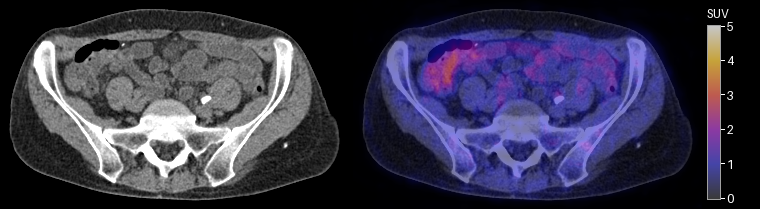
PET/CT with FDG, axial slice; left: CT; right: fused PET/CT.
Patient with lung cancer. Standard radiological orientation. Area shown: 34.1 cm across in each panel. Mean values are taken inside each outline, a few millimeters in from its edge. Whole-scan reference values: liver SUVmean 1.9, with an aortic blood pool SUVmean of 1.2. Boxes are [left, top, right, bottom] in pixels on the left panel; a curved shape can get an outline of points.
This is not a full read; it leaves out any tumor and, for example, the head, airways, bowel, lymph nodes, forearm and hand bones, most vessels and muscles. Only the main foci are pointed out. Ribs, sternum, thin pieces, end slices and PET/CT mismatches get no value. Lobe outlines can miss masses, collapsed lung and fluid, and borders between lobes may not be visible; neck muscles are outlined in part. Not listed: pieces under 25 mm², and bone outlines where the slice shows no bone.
The slice passes through the pelvis.
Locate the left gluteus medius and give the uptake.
Outline 298,71 306,75 309,83 308,106 303,117 291,131 254,160 241,165 239,155 261,124 290,96; SUVmean about 0.7.
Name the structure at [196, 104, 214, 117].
Left iliac vein.
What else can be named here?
Right iliacus: outline 67,97 84,101 96,114 106,118 109,122 93,122 71,105; SUVmean about 0.9
Right ilium: outline 44,40 54,43 55,79 61,96 85,120 100,127 104,139 117,152 123,166 115,182 99,173 98,154 90,141 39,79 35,52; SUVmean about 0.9
Right iliac artery: [135, 89, 143, 97]
Right iliac vein: [130, 98, 143, 111]
Right deep back muscles: [124, 161, 158, 188]; SUVmean about 0.8
Left iliacus: outline 273,71 274,91 269,102 244,122 230,122 233,115 238,114 253,98 269,90; SUVmean about 0.8
Left iliac artery: [202, 95, 211, 103]
Left ilium: outline 275,38 284,38 291,43 288,86 277,105 238,149 232,161 234,174 213,187 204,170 210,158 233,127 254,120 272,99 276,82; SUVmean about 1.0
Right gluteus medius: outline 31,80 37,81 50,102 74,123 94,149 95,162 85,159 74,146 45,125 31,102 28,91; SUVmean about 0.6
Left psoas: [210, 80, 240, 108]; SUVmean about 1.1
Sacrum: [104, 112, 229, 176]; SUVmean about 0.8
Left deep back muscles: [168, 166, 201, 190]; SUVmean about 0.8
Right psoas: [107, 77, 134, 108]; SUVmean about 0.9
Left gluteus maximus: [239, 166, 252, 176]